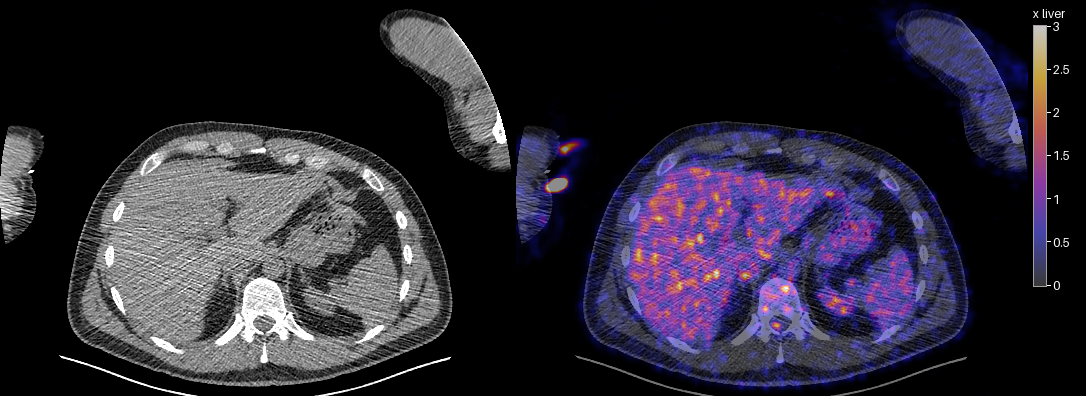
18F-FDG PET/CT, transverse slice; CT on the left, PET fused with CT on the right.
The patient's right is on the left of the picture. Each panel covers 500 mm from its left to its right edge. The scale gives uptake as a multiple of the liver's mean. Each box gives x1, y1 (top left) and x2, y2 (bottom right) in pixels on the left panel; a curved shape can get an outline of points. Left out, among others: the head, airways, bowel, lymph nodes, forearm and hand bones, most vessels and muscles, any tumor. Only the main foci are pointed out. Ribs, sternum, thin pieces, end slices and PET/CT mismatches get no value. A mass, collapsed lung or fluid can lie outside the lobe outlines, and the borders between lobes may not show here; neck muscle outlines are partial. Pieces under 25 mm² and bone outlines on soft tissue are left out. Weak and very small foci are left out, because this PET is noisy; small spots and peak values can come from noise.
Abdominal level.
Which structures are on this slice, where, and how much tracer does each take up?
The left adrenal gland is at x1=301 y1=272 x2=306 y2=281. Right adrenal gland at x1=218 y1=273 x2=229 y2=297. Left kidney: x1=307 y1=290 x2=327 y2=312. Liver x1=115 y1=160 x2=331 y2=341 and x1=348 y1=209 x2=366 y2=226: here 1.1 times the whole liver's mean. Spleen x1=325 y1=246 x2=397 y2=326: mean uptake 0.8 times the liver's. Stomach, x1=284 y1=201 x2=354 y2=268, mean uptake 0.8 times the liver's. Aorta x1=262 y1=258 x2=284 y2=277: mean uptake 0.8 times the liver's. Inferior vena cava x1=221 y1=255 x2=249 y2=271: mean uptake 0.8 times the liver's. Portal and splenic vein at x1=212 y1=224 x2=228 y2=235 and x1=226 y1=206 x2=232 y2=211. The left deep back muscles are at x1=269 y1=339 x2=340 y2=366, mean uptake 0.1 times the liver's. Right deep back muscles, x1=192 y1=341 x2=259 y2=367, mean uptake 0.1 times the liver's. The left humerus is at x1=492 y1=116 x2=505 y2=143. Vertebrae (parts of two levels) x1=241 y1=277 x2=288 y2=341 and x1=261 y1=347 x2=267 y2=361: mean uptake 1.0 times the liver's. Right ribs at x1=141 y1=153 x2=159 y2=173 and x1=114 y1=202 x2=123 y2=219 and x1=106 y1=247 x2=113 y2=264 and x1=112 y1=287 x2=123 y2=312 and x1=215 y1=314 x2=244 y2=344 and x1=152 y1=337 x2=180 y2=352. Left ribs: x1=363 y1=171 x2=382 y2=190 and x1=397 y1=211 x2=405 y2=227 and x1=405 y1=245 x2=411 y2=261 and x1=400 y1=281 x2=408 y2=300 and x1=284 y1=313 x2=313 y2=340 and x1=360 y1=325 x2=382 y2=341.
A focus of increased uptake lies in or beside the right arm, at x1=30 y1=178 x2=51 y2=191; peak above 3 times the liver's mean, the top of the scale. There is a focus of increased uptake beside the right arm, where the CT shows air (peak above 3 times the liver's mean, the top of the scale), at x1=44 y1=144 x2=58 y2=152. Uptake in or beside an arm can be tracer in a vein, in tubing or on the skin.